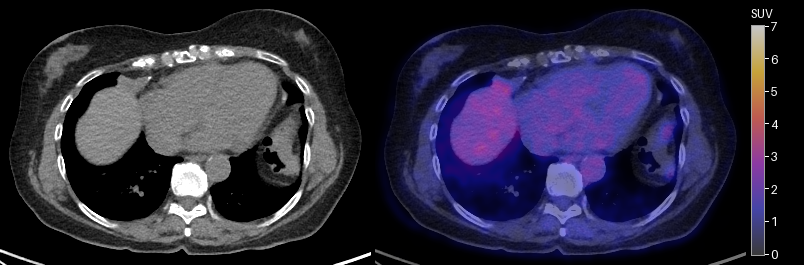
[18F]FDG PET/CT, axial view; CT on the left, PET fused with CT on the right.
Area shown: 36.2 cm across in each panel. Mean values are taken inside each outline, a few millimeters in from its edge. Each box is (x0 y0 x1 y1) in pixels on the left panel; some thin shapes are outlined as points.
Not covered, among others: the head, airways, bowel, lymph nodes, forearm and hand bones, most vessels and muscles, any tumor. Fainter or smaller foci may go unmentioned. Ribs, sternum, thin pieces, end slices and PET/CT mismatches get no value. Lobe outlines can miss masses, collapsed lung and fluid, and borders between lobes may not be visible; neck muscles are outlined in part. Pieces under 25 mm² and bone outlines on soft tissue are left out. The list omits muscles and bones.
Level of the lung bases and upper abdomen.
The liver is at (76 87 140 164). Lower lobe of the left lung: (211 148 300 221) and (301 124 307 144) and (264 137 270 144). Lower lobe of the right lung: (62 94 181 220). Middle lobe of the right lung: (80 73 118 93). Upper lobe of the left lung: (284 85 303 103). The heart muscle is at outline 245,63 268,68 276,78 277,91 257,136 245,146 233,149 227,144 240,139 249,130 268,96 270,82 264,73 253,69 242,72 230,83 220,103 204,117 203,122 197,119 196,113 220,81, mean SUV 1.4, below the liver. Left atrium (186 127 225 149): mean SUV 1.7, below the liver. The right atrium is at (138 89 192 150), mean SUV 1.8, below the liver. Left ventricle, (204 70 269 143), mean SUV 1.8, below the liver. Right ventricle (162 63 239 115): mean SUV 1.7, below the liver. Aorta, (205 154 230 181), mean SUV 2.1, similar to the liver. The IVC is at (156 142 180 155).